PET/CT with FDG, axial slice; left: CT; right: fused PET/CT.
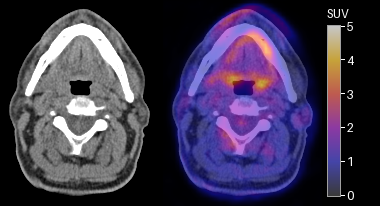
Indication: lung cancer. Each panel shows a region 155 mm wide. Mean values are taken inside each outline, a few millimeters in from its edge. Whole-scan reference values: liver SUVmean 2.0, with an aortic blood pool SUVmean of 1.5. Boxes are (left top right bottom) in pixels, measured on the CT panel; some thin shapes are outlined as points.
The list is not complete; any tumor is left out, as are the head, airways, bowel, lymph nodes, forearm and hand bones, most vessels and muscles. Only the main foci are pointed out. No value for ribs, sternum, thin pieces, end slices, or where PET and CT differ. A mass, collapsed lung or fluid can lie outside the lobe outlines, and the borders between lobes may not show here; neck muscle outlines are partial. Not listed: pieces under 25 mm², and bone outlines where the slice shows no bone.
Level of the upper cervical spine.
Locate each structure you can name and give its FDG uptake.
Cervical vertebrae (parts of two levels): (66 100 102 114) and (54 117 62 122) and outline 57,120 64,120 67,128 76,137 84,135 96,123 102,124 105,128 97,129 81,144 79,153 73,153 73,144 54,123 and (97 120 105 125)
Focal uptake at the level of the upper neck, left of the midline, in front of the spine, at (88 75 108 89): peak SUV 4.0 in this picture. A focus of increased uptake lies at the level of the upper neck, right of the midline, in front of the spine, at (58 73 79 85); peak SUV 3.8 in this picture. There is a focus of increased uptake at the level of the upper neck, over 4 cm in front of the spine (peak SUV 3.7 in this picture), at (73 33 108 57).